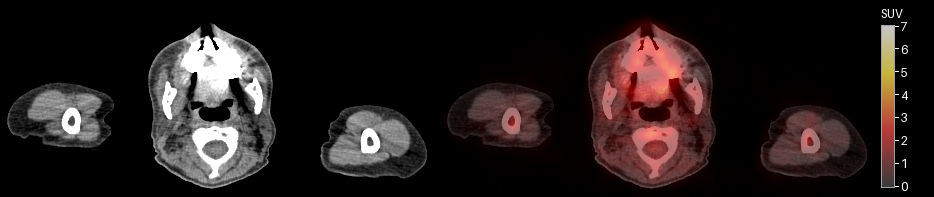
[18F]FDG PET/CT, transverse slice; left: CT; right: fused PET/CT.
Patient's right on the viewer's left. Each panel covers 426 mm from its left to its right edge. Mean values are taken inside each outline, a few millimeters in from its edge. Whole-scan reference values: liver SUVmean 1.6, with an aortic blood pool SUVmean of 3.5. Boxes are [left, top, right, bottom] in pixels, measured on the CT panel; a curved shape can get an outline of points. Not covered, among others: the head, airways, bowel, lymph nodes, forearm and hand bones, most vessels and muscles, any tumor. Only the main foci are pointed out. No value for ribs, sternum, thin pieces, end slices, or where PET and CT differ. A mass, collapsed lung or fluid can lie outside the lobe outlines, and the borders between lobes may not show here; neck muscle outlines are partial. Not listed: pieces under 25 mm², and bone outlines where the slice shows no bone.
Level of the upper cervical spine.
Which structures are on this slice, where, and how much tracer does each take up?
Outlined structures:
- Left humerus: [361, 128, 379, 152]; mean SUV 1.4
- Right humerus: [62, 107, 80, 133]; mean SUV 1.5
- Cervical vertebra: [196, 127, 238, 176]; mean SUV 2.4
A focus of increased uptake lies at the level of the upper neck, over 4 cm in front of the spine, at [215, 49, 238, 81]; SUV up to 3.3 here. A focus of increased uptake lies at the level of the upper neck, near the midline, in front of the spine, at [214, 83, 229, 97]; SUV up to 3.1 here. There is a focus of increased uptake at the level of the upper neck, over 4 cm in front of the spine (SUV up to 3.0 here), at [193, 56, 201, 65]. There is a focus of increased uptake at the level of the upper neck, over 4 cm in front of the spine, near the midline (SUV up to 2.7 here), at [201, 42, 213, 50]. There is a focus of increased uptake at the level of the upper neck, right of the midline, in front of the spine (SUV up to 2.7 here), at [184, 84, 195, 93]. Focal uptake at the level of the upper neck, right of the midline, in front of the spine, at [199, 89, 210, 96]: SUV up to 2.7 here.